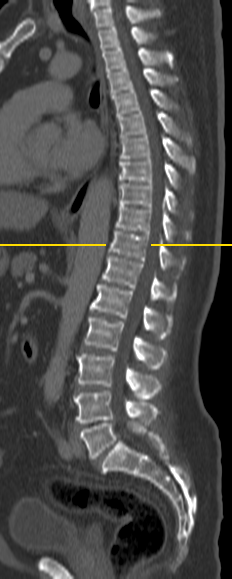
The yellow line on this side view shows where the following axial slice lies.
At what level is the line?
The line crosses the T11 vertebral body.
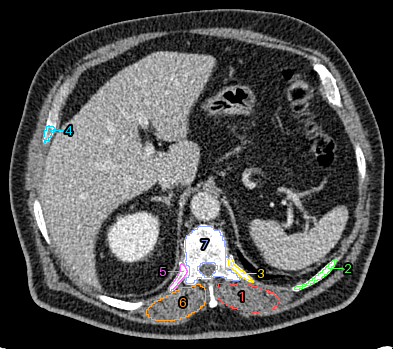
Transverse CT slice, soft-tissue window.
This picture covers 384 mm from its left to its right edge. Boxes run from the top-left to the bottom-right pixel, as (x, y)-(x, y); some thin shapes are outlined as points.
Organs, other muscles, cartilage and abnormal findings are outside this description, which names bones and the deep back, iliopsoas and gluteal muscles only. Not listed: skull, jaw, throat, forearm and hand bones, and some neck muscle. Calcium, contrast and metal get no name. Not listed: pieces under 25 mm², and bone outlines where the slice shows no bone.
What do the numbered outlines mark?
1: left paraspinal muscles
2: left rib 10
3: left rib 11
4: right rib 8
5: right rib 11
6: right paraspinal muscles
7: T11
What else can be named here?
Part of T10: (210, 292)-(216, 306)
Left rib 8: (331, 93)-(339, 103)
Left rib 9: (355, 146)-(364, 174)
Right rib 9: (34, 200)-(47, 240)
Right rib 10: (100, 295)-(140, 308)